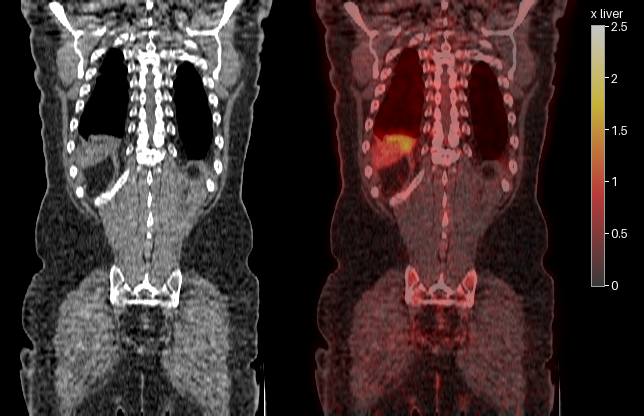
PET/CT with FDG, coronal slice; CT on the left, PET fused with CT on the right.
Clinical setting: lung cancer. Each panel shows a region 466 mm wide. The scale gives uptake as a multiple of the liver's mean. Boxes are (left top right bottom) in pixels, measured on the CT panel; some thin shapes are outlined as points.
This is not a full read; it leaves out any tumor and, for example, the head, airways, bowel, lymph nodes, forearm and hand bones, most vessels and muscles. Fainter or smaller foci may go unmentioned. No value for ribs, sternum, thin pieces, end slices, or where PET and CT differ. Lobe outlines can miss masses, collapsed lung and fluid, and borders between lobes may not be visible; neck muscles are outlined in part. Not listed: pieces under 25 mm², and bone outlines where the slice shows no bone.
The plane lies in the back part of the trunk.
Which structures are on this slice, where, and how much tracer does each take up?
The liver is at (77 134 113 168), here 1.0 times the whole liver's mean. Left lower lobe (174 63 211 155): mean uptake 0.2 times the liver's. The right lower lobe is at (79 50 127 137), mean uptake 0.4 times the liver's. Left deep back muscles (150 163 197 287) and (153 9 171 49): mean uptake 0.2 times the liver's. Right deep back muscles (102 172 146 287) and (126 9 148 49): mean uptake 0.3 times the liver's. Left gluteus maximus (162 275 226 415): mean uptake 0.2 times the liver's. Right gluteus maximus (56 269 116 409): mean uptake 0.3 times the liver's. Left ilium, (167 269 181 306), mean uptake 0.7 times the liver's. The right ilium is at (110 266 123 296), mean uptake 0.7 times the liver's. The sacrum is at (114 275 173 306), mean uptake 0.6 times the liver's. Left scapula at outline 228,0 237,0 237,2 228,21 225,22 217,34 220,44 220,68 217,72 217,77 213,77 214,69 218,65 216,38 210,37 209,33 207,37 206,33 196,33 195,37 190,37 187,28 191,28 192,31 212,31 213,28 217,28 224,15 224,6. The right scapula is at outline 51,3 58,3 61,6 66,21 69,22 69,27 73,28 74,31 100,31 101,28 104,28 102,37 94,37 93,33 85,33 84,37 78,38 76,46 80,50 80,55 83,59 82,77 78,77 80,56 73,49 75,46 73,34 56,18 52,12. Vertebrae (parts of 15 levels), (147 0 151 8) and (148 19 151 24) and (149 31 152 40) and (130 38 134 40) and (146 44 154 52) and (132 50 159 65) and (161 50 171 58) and (136 66 146 77) and (152 66 166 77) and (139 75 145 90) and (154 78 162 87) and (155 91 161 105) and (140 94 145 102) and (155 106 162 124) and (139 109 145 121) and (137 122 147 146) and (153 122 165 146) and (136 147 165 165) and (137 166 140 171) and (147 172 151 184) and (147 194 151 205) and (147 213 152 224) and (147 231 150 237), mean uptake 0.6 times the liver's. Right ribs at (116 34 127 43) and (91 50 103 62) and (123 50 130 58) and (128 63 135 71) and (86 69 94 80) and (130 78 137 87) and (80 84 88 96) and (132 94 138 99) and (75 100 83 112) and (130 109 136 115) and (70 119 77 130) and (129 122 135 130) and (67 141 73 152) and (127 144 132 152) and (70 166 75 177) and outline 124,172 127,172 124,184 118,187 109,199 96,205 96,197 105,194 106,191 112,191 and (77 188 82 196). The left ribs are at (185 41 195 49) and (172 50 206 68) and (168 66 175 71) and (203 78 212 87) and (164 78 171 87) and (163 91 170 99) and (209 94 217 105) and (165 106 171 115) and (213 113 220 124) and (166 122 173 133) and (216 138 223 149) and (169 144 175 155) and (215 160 221 174) and (207 178 213 190).